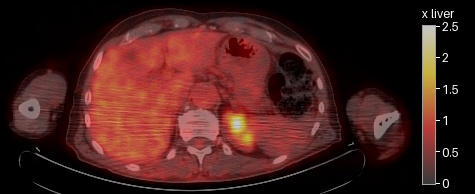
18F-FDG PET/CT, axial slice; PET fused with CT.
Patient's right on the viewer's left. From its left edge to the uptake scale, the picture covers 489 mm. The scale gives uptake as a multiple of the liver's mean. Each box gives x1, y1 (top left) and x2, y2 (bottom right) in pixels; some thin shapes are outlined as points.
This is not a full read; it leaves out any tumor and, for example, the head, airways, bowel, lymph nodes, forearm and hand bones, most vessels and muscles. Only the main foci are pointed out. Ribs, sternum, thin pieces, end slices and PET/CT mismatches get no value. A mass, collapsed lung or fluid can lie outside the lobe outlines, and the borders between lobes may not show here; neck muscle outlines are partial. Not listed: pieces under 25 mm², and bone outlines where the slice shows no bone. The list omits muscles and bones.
Abdomen.
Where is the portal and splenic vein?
At x1=151 y1=73 x2=168 y2=81.
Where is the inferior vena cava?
At x1=171 y1=91 x2=185 y2=105.
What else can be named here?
Stomach: x1=219 y1=36 x2=268 y2=103; mean uptake 0.6 times the liver's
Left kidney: x1=224 y1=113 x2=250 y2=149
Pancreas: x1=260 y1=99 x2=268 y2=105 and x1=248 y1=103 x2=257 y2=108
Aorta: x1=192 y1=82 x2=217 y2=107; mean uptake 0.8 times the liver's
Spleen: x1=242 y1=115 x2=308 y2=155; mean uptake 0.7 times the liver's
Gallbladder: x1=119 y1=50 x2=140 y2=63
Liver: x1=91 y1=32 x2=223 y2=162; here 1.0 times the whole liver's mean
Increased uptake in or close to the left kidney lies at x1=233 y1=118 x2=241 y2=130; peak above 2.5 times the liver's mean, the top of the scale.